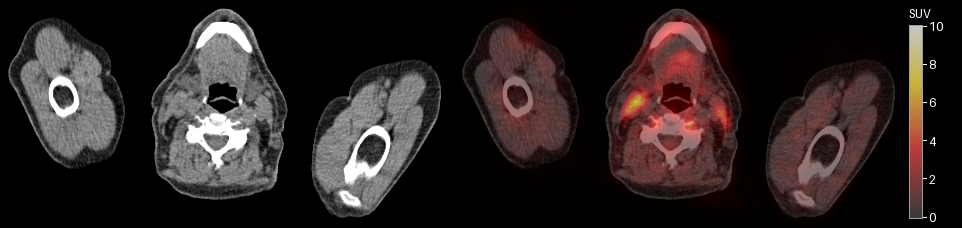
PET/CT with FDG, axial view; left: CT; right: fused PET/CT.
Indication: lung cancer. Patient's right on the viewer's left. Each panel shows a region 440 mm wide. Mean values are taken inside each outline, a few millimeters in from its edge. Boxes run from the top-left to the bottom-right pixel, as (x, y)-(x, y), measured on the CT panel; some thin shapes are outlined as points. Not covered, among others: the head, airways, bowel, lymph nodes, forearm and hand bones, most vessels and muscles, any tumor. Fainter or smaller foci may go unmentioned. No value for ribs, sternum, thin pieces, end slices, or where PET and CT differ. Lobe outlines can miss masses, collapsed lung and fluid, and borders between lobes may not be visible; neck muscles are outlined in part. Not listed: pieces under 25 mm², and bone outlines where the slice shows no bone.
Level of the middle cervical spine.
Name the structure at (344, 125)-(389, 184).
Left humerus, SUVmean 0.6.
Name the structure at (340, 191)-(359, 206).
Left scapula.
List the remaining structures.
Cervical vertebrae (parts of two levels): (211, 114)-(223, 119) and outline (195, 117) (201, 120) (207, 117) (208, 122) (217, 128) (228, 120) (231, 123) (239, 121) (230, 127) (235, 132) (248, 129) (245, 142) (240, 147) (224, 151) (219, 157) (222, 161) (219, 167) (216, 163) (209, 165) (211, 152) (196, 140) (189, 142) (186, 137) (189, 126) (197, 129) (203, 123)
Right humerus: (49, 76)-(78, 117); SUVmean 0.9
A focus of increased uptake lies at the level of the middle of the neck, right of the midline, in front of the spine, at (168, 90)-(195, 120); peak SUV 7.4 in this picture. There is a focus of increased uptake at the level of the middle of the neck, left of the midline, next to the spine (peak SUV 5.1 in this picture), at (215, 106)-(244, 131). Focal uptake at the level of the middle of the neck, far left of the midline, at (261, 104)-(275, 129): peak SUV 5.0 in this picture. There is a focus of increased uptake at the level of the middle of the neck, over 4 cm in front of the spine (peak SUV 4.3 in this picture), at (212, 51)-(240, 75). There is a focus of increased uptake at the level of the middle of the neck, right of the midline, next to the spine (peak SUV 4.3 in this picture), at (195, 118)-(203, 128). A focus of increased uptake lies at the level of the middle of the neck, over 4 cm in front of the spine, near the midline, at (195, 24)-(232, 53); peak SUV 4.0 in this picture. At the edge of a vertebra, degenerative change or muscle can take up FDG; infection, inflammation or a tumor can look the same.